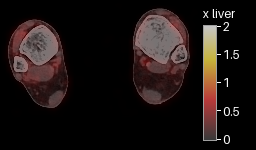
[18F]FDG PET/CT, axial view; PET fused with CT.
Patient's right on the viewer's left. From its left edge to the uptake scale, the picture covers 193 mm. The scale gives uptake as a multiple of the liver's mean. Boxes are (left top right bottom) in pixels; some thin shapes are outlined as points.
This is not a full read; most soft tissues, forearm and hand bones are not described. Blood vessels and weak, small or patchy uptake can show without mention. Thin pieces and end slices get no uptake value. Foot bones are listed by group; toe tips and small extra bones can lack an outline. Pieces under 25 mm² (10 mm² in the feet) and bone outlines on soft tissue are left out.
Lower legs.
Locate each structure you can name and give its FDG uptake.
[{"structure": "left fibula", "location": "(171 44 187 63)", "uptake": "mean uptake 0.1 times the liver's"}, {"structure": "right fibula", "location": "(14 56 27 72)"}, {"structure": "left tibia", "location": "(135 15 182 63)", "uptake": "mean uptake 0.1 times the liver's"}, {"structure": "right tibia", "location": "(20 24 58 66)", "uptake": "mean uptake 0.1 times the liver's"}]